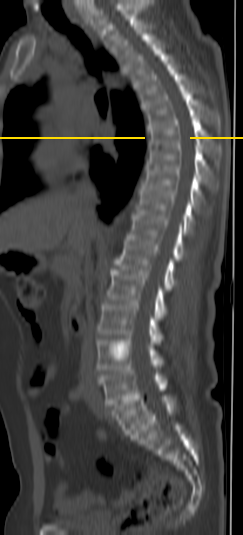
The yellow line on this side view shows where the following axial slice lies.
The line runs through the body of T7.
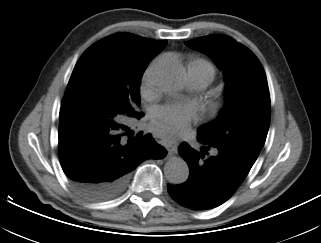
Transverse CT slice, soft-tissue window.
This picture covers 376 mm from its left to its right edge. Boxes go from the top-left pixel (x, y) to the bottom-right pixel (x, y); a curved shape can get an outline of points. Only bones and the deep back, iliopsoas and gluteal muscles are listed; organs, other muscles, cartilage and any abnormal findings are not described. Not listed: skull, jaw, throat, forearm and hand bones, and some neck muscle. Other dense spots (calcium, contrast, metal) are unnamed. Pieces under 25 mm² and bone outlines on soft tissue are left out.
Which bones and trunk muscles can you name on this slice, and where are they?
Labeled structures:
- T7 vertebra: (132, 164) to (161, 194) and outline (131, 197) (145, 203) (156, 199) (163, 205) (153, 206) (144, 215) (140, 207) (130, 200)
- Left 4th rib: (267, 74) to (274, 104)
- Left 5th rib: (265, 130) to (273, 151)
- Left 6th rib: (248, 160) to (261, 181)
- Left 7th rib: outline (229, 200) (232, 200) (232, 202) (212, 217) (200, 218) (193, 216) (215, 209)
- Right 4th rib: (64, 59) to (75, 84)
- Right 5th rib: (52, 100) to (58, 120)
- Right 6th rib: (51, 132) to (57, 147)
- Right 7th rib: (54, 161) to (67, 189)
- Right 8th rib: (104, 187) to (132, 207)
- Sternum: (158, 28) to (190, 38)
- Left scapula: outline (286, 144) (289, 145) (288, 156) (277, 162) (260, 183) (250, 187) (253, 182) (262, 179) (267, 174)
- Right scapula: outline (30, 133) (35, 135) (41, 155) (53, 173) (46, 168) (29, 143) (28, 135)
- Left deep back muscles: (149, 208) to (177, 222)
- Right deep back muscles: (114, 204) to (140, 219)